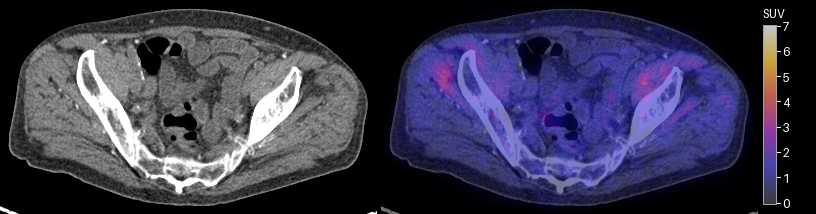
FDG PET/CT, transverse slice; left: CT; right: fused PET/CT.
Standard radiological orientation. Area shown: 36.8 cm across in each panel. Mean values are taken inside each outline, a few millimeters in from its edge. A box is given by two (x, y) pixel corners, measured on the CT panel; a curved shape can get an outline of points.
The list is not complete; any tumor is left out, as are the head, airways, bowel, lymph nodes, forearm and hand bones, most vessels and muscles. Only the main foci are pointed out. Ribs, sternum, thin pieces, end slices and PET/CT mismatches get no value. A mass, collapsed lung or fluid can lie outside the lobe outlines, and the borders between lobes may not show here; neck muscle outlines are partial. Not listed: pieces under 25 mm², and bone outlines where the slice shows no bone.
Pelvis.
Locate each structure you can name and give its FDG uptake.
Left iliac artery: (254, 61)-(262, 69). The right iliac artery is at (128, 47)-(140, 74). Left iliac vein: (242, 70)-(255, 95). Right iliac vein: (130, 76)-(141, 94). The left paraspinal muscles are at (193, 186)-(201, 191). The right paraspinal muscles are at (154, 181)-(170, 189). Left gluteus maximus, outline (317, 144) (333, 148) (312, 165) (260, 178) (232, 191) (222, 188) (231, 176), mean SUV 0.8. Right gluteus maximus outline (36, 127) (69, 133) (90, 142) (106, 155) (127, 164) (141, 183) (131, 185) (72, 158) (45, 151) (34, 137): mean SUV 0.8. Left gluteus medius, (263, 78)-(353, 152), mean SUV 1.3. Right gluteus medius, (26, 59)-(105, 140), mean SUV 1.1. The left gluteus minimus is at outline (311, 75) (326, 78) (323, 94) (306, 114) (280, 129) (280, 122) (304, 98), mean SUV 1.4. Right gluteus minimus outline (60, 53) (69, 56) (73, 81) (89, 102) (95, 117) (80, 111) (54, 80) (54, 58): mean SUV 2.4. Left iliopsoas muscle (250, 53)-(315, 97): mean SUV 2.1. The right iliopsoas muscle is at (77, 36)-(133, 97), mean SUV 1.6. Left iliac bone outline (293, 67) (299, 70) (301, 80) (292, 111) (253, 143) (249, 151) (243, 152) (235, 168) (231, 169) (231, 155) (250, 135) (257, 102) (276, 89): mean SUV 1.4. Right iliac bone, outline (86, 50) (93, 53) (96, 72) (126, 113) (133, 133) (133, 158) (130, 160) (119, 151) (96, 110) (80, 91) (77, 67), mean SUV 1.4. Sacrum, outline (134, 133) (138, 133) (136, 138) (147, 151) (160, 159) (192, 159) (196, 163) (209, 164) (227, 155) (229, 166) (226, 174) (213, 185) (197, 180) (176, 191) (176, 186) (166, 178) (159, 175) (147, 177) (134, 165), mean SUV 1.1.